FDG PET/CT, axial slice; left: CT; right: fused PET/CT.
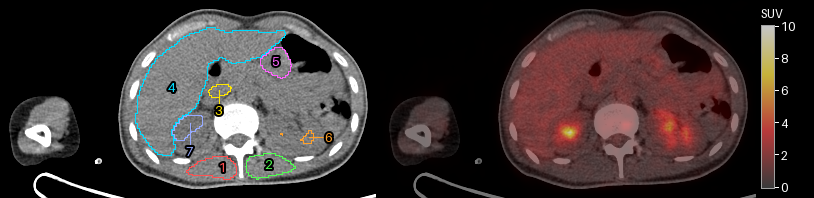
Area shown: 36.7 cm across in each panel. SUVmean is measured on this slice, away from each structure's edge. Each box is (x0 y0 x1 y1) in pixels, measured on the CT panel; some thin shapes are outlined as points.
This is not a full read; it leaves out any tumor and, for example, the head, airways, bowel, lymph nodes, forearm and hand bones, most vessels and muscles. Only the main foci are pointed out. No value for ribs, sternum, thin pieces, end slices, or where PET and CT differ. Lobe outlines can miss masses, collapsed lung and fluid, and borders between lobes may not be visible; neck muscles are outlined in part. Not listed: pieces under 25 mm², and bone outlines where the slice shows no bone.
Abdominal level.
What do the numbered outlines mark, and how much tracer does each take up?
1: right deep back muscles, SUVmean 0.6
2: left deep back muscles, SUVmean 0.7
3: inferior vena cava
4: liver, SUVmean 1.7
5: stomach, SUVmean 1.6
6: left kidney
7: right kidney, SUVmean 4.0
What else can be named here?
Pancreas: (223 63 271 86); SUVmean 1.2
Aorta: (237 83 255 100); SUVmean 1.5
Left psoas: (260 118 265 134)
Right psoas: (209 129 215 140)
Right humerus: (25 124 50 146); SUVmean 0.3
Vertebra: (215 106 259 137) and outline 247,141 254,143 251,146 251,153 242,155 242,177 240,177 237,157 234,154 226,153 226,146 240,149; SUVmean 1.5
Right ribs: (142 52 154 65) and (131 81 138 95) and (129 123 136 138) and (146 149 158 162) and (174 158 188 163)
Left ribs: (334 53 345 65) and (349 76 356 91) and (353 113 358 129) and (329 143 341 154) and (296 156 313 160)
On PET there is increased uptake at (303 130 307 137), in or next to the left kidney (peak SUV 4.5 in this picture). On PET there is increased uptake at (180 126 196 139), in or next to the right kidney (peak SUV 9.0 in this picture).
There is also increased uptake at (283 118 293 132) (peak SUV 5.9 in this picture).